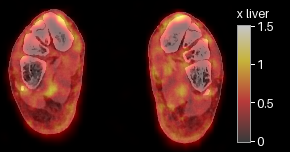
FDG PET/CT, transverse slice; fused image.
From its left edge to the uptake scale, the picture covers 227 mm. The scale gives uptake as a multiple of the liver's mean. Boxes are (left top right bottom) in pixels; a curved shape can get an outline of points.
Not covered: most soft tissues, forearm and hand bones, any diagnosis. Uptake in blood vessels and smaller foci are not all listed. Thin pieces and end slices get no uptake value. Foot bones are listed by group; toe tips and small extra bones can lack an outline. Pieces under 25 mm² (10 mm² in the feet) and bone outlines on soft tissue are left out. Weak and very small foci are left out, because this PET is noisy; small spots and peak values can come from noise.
The slice passes through the ankles or feet.
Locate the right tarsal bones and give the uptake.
At (19 12 72 86); mean uptake 0.2 times the liver's.
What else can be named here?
Left tarsal bones: (161 15 212 93); mean uptake 0.2 times the liver's